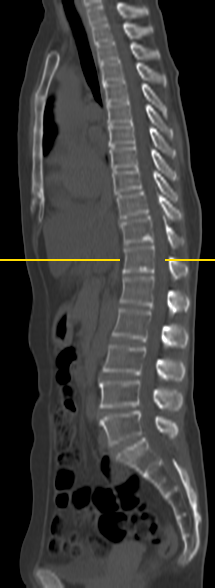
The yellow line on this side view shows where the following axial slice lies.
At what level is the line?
Level: T12.
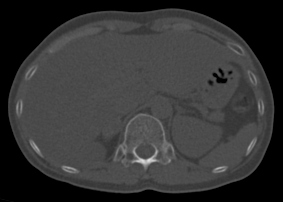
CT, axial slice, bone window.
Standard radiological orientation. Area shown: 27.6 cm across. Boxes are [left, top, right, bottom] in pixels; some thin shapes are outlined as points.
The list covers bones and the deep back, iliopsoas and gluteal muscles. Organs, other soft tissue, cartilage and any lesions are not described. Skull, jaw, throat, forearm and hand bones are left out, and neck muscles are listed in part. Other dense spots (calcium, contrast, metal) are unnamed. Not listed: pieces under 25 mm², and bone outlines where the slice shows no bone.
Labeled structures:
- T12 vertebra: [122, 113, 170, 169]
- Left 7th rib: [227, 42, 243, 53]
- Left 8th rib: [247, 70, 255, 84]
- Left 9th rib: [258, 99, 263, 113]
- Left 10th rib: [247, 138, 255, 153]
- Left 11th rib: [213, 165, 227, 172]
- Left 12th rib: [167, 145, 172, 155]
- Right 8th rib: [25, 65, 37, 78]
- Right 9th rib: [16, 99, 21, 115]
- Right 10th rib: [30, 139, 41, 155]
- Right 11th rib: [61, 165, 77, 172]
- Right 12th rib: [115, 145, 123, 159]
- Left deep back muscles: [152, 164, 203, 183]
- Right deep back muscles: [93, 165, 141, 181]